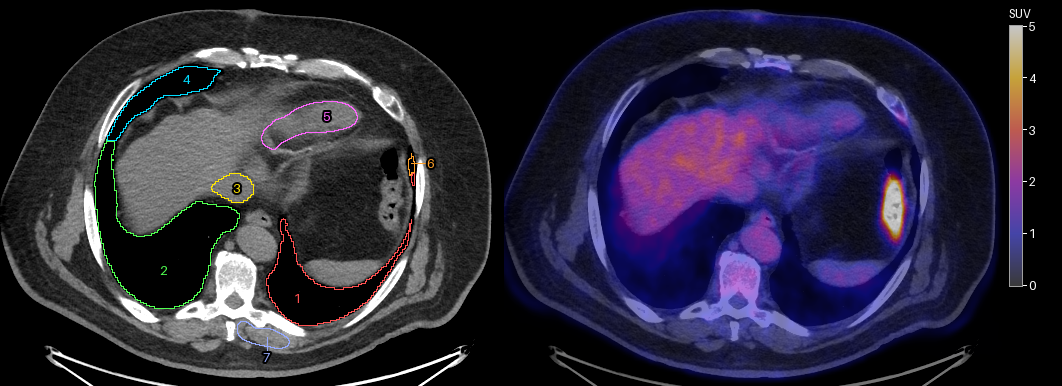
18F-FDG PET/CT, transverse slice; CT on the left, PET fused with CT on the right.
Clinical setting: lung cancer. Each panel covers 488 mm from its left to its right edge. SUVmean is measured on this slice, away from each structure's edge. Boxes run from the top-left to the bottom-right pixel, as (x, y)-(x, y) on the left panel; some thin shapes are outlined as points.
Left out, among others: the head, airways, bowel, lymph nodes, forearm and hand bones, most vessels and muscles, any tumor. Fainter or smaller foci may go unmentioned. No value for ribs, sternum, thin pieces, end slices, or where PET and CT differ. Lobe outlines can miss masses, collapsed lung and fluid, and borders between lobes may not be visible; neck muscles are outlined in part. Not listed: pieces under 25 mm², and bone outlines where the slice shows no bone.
Level of the lung bases and upper abdomen.
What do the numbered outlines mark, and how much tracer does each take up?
1: left lower lobe, SUVmean about 0.6
2: right lower lobe, SUVmean about 0.8
3: inferior vena cava, SUVmean about 1.8
4: right middle lobe, SUVmean about 0.3
5: right ventricle, SUVmean about 1.3
6: left upper lobe
7: left deep back muscles, SUVmean about 0.6
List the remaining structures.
Liver: (118, 109)-(251, 228); SUVmean about 2.2
Spleen: (308, 259)-(377, 285)
Aorta: (237, 226)-(277, 262); SUVmean about 1.7
Right deep back muscles: (170, 318)-(224, 338); SUVmean about 0.6
Sternum: (249, 54)-(286, 69)
Vertebrae (parts of two levels): (201, 254)-(264, 326) and (226, 321)-(233, 334); SUVmean about 1.5
Right ribs: outline (133, 83) (135, 86) (132, 93) (116, 115) (99, 148) (98, 139) (109, 111) (120, 94) and (85, 199)-(103, 270) and (125, 302)-(158, 321) and (175, 302)-(204, 318)
Left ribs: (382, 98)-(403, 121) and (415, 163)-(423, 216) and outline (400, 264) (403, 265) (400, 275) (387, 294) (367, 314) (344, 327) (365, 308) and (266, 312)-(300, 333)
Focal uptake in the lower chest or upper abdomen, left of the midline, at (379, 180)-(398, 235): peak over SUV 5, where the scale ends.